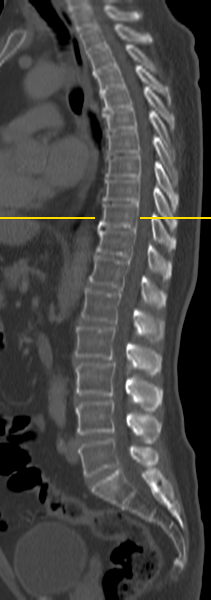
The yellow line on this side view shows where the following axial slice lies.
The slice is at T10.
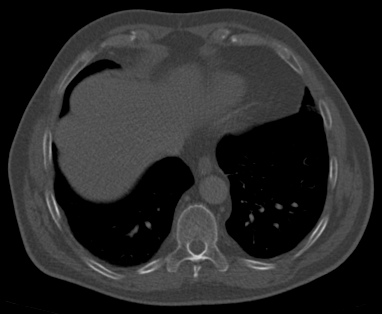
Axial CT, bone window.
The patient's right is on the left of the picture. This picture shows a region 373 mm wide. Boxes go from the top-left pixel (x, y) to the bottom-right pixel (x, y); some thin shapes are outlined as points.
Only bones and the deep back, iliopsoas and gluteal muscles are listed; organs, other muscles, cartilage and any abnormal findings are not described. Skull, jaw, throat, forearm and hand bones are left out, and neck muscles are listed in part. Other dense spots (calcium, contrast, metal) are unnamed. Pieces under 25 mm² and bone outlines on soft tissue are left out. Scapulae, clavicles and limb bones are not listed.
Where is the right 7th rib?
At (44, 131) to (51, 169).
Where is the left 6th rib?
Outline (278, 45) (288, 49) (289, 53) (297, 61) (298, 66) (302, 68) (302, 73) (293, 69) (282, 57) (275, 53) (274, 49).
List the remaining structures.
Right 6th rib: (58, 61) to (84, 90)
Left 8th rib: (330, 157) to (337, 187)
Left 7th rib: (319, 101) to (331, 129)
Part of T9: (193, 265) to (200, 275)
Left deep back muscles: (201, 265) to (260, 286)
Right 8th rib: (47, 193) to (60, 229)
Right 9th rib: (87, 259) to (123, 278)
Left 9th rib: (293, 218) to (326, 258)
Left 10th rib: (241, 259) to (272, 269)
Right 10th rib: (138, 258) to (166, 273)
T10 vertebra: (167, 205) to (228, 270)
Right deep back muscles: (141, 265) to (191, 287)